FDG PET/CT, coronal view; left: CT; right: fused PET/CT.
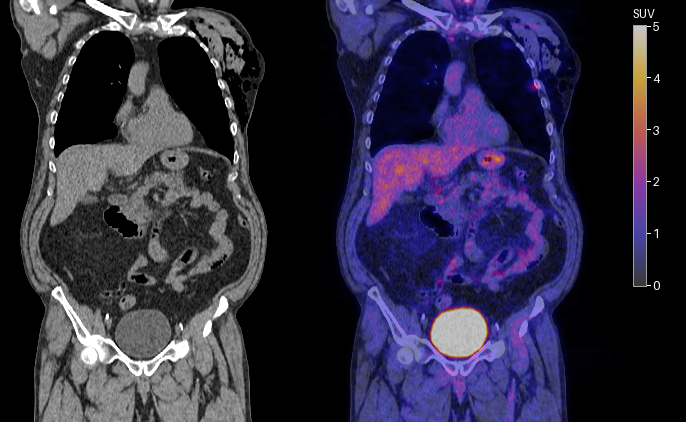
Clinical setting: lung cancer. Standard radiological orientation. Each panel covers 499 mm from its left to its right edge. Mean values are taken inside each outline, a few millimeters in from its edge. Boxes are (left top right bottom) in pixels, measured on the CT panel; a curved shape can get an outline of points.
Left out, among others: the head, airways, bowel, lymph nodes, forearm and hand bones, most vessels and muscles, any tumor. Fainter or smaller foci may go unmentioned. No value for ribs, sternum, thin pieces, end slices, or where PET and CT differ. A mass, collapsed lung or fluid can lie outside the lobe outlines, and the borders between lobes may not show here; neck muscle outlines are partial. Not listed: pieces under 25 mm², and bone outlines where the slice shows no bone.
The plane lies in the middle of the trunk.
| Structure | Location | Uptake |
|---|---|---|
| urinary bladder | (115 311 170 355) | peak above SUV 5, the top of the scale |
| gallbladder | (80 195 95 203) | SUVmean 0.6 |
| liver | (51 144 158 226) | SUVmean 2.1 |
| right lower lobe | (55 150 59 155) | - |
| right middle lobe | (54 94 120 151) | SUVmean 0.3 |
| left upper lobe | (157 38 231 158) | SUVmean 0.3 |
| right upper lobe | (65 32 133 100) | SUVmean 0.4 |
| pancreas | (124 191 150 222) and (143 171 184 187) | SUVmean 1.2 |
| stomach | (160 150 187 170) | SUVmean 2.2 |
| myocardium | (158 109 194 145) | SUVmean 1.0 |
| right atrium | (113 98 134 136) | SUVmean 0.9 |
| left ventricle | (168 116 190 140) | SUVmean 1.2 |
| right ventricle | (131 94 171 145) | SUVmean 1.4 |
| aorta | (127 64 146 95) | SUVmean 1.5 |
| left external iliac artery | (179 323 182 329) | - |
| right iliac artery | (105 313 107 320) | - |
| left external iliac or femoral vein | (175 324 180 337) | - |
| right external iliac vein | (106 319 111 329) | - |
| portal and splenic vein | (138 184 156 194) | - |
| pulmonary artery | (150 86 165 95) | - |
| right gluteus medius | (47 311 55 338) | - |
| right gluteus minimus | (55 302 69 338) | SUVmean 1.0 |
| left iliopsoas | (183 298 217 374) | SUVmean 1.1 |
| right iliopsoas | (68 296 103 335) and (72 364 86 383) | SUVmean 0.9 |
| left acetabulum and pubic bone | (143 341 187 376) | SUVmean 1.2 |
| left ilium | (214 296 227 316) and (204 321 210 337) | SUVmean 0.9 |
| right ilium, acetabulum and pubic bone | outline 55,287 60,287 68,305 90,336 111,339 115,346 131,360 139,360 142,368 138,376 129,370 127,364 120,359 113,359 109,363 101,361 96,352 80,342 68,313 61,302 51,293 | SUVmean 0.9 |
| left clavicle | (157 13 182 29) | SUVmean 1.0 |
| right clavicle | outline 87,0 96,0 116,11 131,13 135,15 135,23 131,29 128,29 112,16 108,16 104,12 91,7 | SUVmean 1.0 |
| right femur | (80 345 96 365) | - |
| right humerus | (20 0 38 14) | SUVmean 0.7 |
| right scapula | (50 6 55 12) | - |
| sternum | (149 23 157 29) | - |
| right ribs | (105 23 115 29) and (90 30 97 35) and (77 41 83 48) and (69 56 75 65) and (63 75 68 83) and (58 92 62 100) and (51 113 56 123) and (49 137 53 147) and (49 161 54 172) | - |
| left ribs | (188 32 194 37) and (200 43 207 52) and (210 58 217 68) and (218 81 223 87) and (224 98 229 108) and (230 124 235 134) and (233 150 237 162) and (230 173 236 179) | - |